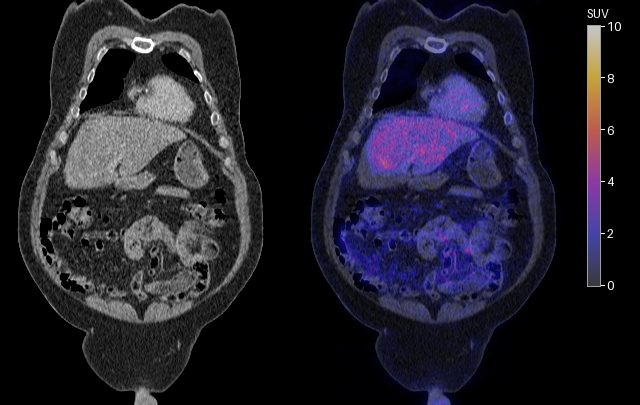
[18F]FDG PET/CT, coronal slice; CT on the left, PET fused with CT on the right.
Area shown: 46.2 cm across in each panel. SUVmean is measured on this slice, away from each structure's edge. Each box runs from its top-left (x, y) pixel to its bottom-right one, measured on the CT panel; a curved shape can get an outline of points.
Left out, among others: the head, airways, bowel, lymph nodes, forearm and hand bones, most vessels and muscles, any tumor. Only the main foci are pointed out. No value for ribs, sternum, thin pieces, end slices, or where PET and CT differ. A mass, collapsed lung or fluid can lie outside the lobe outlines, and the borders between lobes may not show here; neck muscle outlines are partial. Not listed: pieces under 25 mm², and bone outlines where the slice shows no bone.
The plane lies in the front part of the trunk.
The liver is at (63, 116) to (185, 188), SUVmean about 2.6. The right middle lobe is at (80, 81) to (121, 111), SUVmean about 0.2. Left upper lobe, (163, 54) to (198, 81), SUVmean about 0.2. Right upper lobe (92, 51) to (133, 83): SUVmean about 0.5. Stomach (173, 141) to (207, 186) and (115, 172) to (154, 188): SUVmean about 0.8. Right atrium at (129, 86) to (141, 95). Right ventricle (136, 75) to (194, 123): SUVmean about 2.0. Portal and splenic vein at (114, 157) to (121, 166). The sternum is at (131, 36) to (152, 51). Right ribs at (97, 49) to (105, 59) and (87, 69) to (93, 80) and (79, 88) to (86, 98) and (71, 109) to (78, 115). Left ribs: (180, 49) to (188, 59) and (194, 71) to (201, 80) and (204, 92) to (210, 102) and (211, 112) to (218, 123).